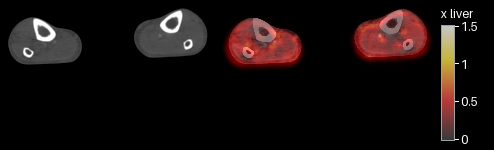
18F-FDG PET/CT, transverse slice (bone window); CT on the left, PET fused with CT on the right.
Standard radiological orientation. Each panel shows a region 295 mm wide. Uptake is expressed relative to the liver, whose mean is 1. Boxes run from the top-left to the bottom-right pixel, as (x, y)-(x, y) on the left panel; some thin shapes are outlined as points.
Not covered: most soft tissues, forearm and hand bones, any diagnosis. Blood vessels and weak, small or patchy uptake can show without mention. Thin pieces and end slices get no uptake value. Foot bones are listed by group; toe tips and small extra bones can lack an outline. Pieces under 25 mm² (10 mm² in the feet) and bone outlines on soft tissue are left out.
The slice passes through the lower legs.
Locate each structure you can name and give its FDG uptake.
The left fibula is at (183, 39)-(192, 49). Right fibula: (22, 47)-(33, 57). Left tibia (160, 10)-(182, 33): mean uptake 0.2 times the liver's. Right tibia (32, 18)-(55, 42): mean uptake 0.2 times the liver's.